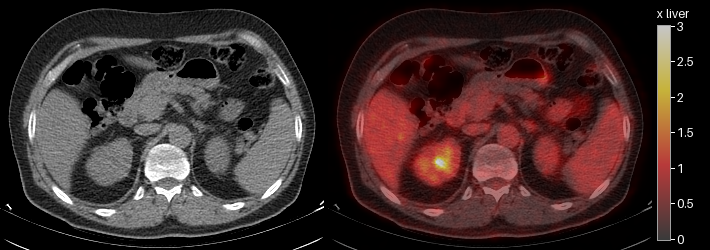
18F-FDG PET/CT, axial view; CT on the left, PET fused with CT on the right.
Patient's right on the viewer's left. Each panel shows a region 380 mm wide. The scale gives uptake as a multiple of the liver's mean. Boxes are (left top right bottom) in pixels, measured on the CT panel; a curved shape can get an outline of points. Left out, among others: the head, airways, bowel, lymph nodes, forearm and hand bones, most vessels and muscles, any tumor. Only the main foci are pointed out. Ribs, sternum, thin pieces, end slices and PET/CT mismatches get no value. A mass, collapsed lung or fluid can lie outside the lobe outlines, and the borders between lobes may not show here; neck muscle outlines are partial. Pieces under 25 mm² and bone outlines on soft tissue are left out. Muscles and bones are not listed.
Abdomen.
Left adrenal gland at (194 120 212 133). Left kidney (206 137 229 172): mean uptake 0.9 times the liver's. Right kidney, (87 138 132 184), mean uptake 1.5 times the liver's. The liver is at (37 88 89 190) and (125 55 153 68), mean uptake on this slice 1.0 times the whole liver's mean. Pancreas, (138 83 214 120) and (235 137 243 152), mean uptake 0.7 times the liver's. Spleen, (234 100 293 192), mean uptake 0.8 times the liver's. Stomach, (142 59 219 91), mean uptake 0.5 times the liver's. Aorta (169 124 191 147): mean uptake 0.8 times the liver's. Inferior vena cava at (134 123 159 135).
Increased uptake in or close to the right kidney lies at (107 157 118 167); peak over 3 x liver, where the scale ends.